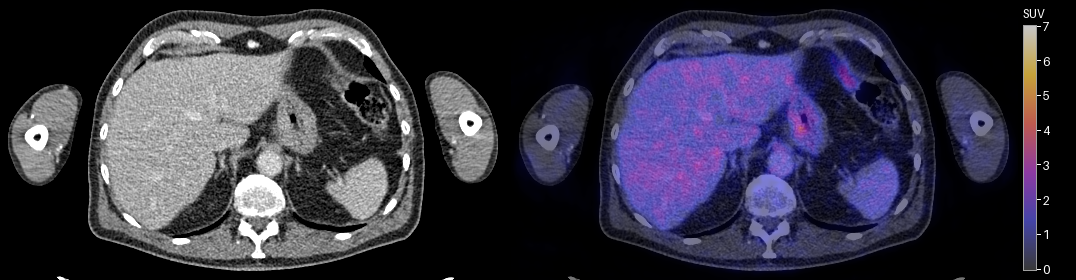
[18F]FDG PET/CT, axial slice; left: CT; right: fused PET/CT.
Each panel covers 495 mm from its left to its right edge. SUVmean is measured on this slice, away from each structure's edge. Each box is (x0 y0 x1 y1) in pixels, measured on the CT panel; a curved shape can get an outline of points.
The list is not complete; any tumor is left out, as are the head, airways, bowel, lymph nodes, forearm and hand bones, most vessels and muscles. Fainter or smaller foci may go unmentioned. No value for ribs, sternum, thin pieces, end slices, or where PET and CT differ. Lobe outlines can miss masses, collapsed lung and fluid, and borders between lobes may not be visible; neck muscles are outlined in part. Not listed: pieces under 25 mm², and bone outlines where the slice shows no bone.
Abdomen.
| Structure | Location | Uptake |
|---|---|---|
| left adrenal gland | (295 159 300 171) | - |
| right adrenal gland | (214 155 227 177) | - |
| liver | (106 52 290 229) | SUVmean 1.8 |
| left lower lobe | (341 227 356 231) | - |
| left upper lobe | (366 58 382 78) | - |
| spleen | (328 159 388 218) | SUVmean 1.4 |
| stomach | (277 81 317 154) | SUVmean 1.9 |
| aorta | (257 150 282 175) | SUVmean 1.6 |
| inferior vena cava | (214 139 234 151) | - |
| portal and splenic vein | (211 96 214 106) | - |
| left deep back muscles | (266 230 334 257) | SUVmean 0.5 |
| right deep back muscles | (194 232 251 255) | SUVmean 0.4 |
| left humerus | (459 111 481 135) | SUVmean 0.6 |
| right humerus | (25 125 47 150) | SUVmean 0.5 |
| vertebrae (parts of two levels) | (235 175 283 215) and (238 221 250 229) and (268 221 277 228) and outline 243,229 253,230 258,236 269,229 277,230 276,234 260,239 259,249 263,253 263,257 252,257 252,253 257,249 257,244 248,235 241,234 | - |
| right ribs | (144 47 151 54) and (114 78 122 94) and (101 124 106 138) and (101 164 106 181) and (123 213 139 226) and (172 238 188 243) | - |
| left ribs | (359 39 370 55) and (391 85 399 98) and (401 121 408 132) and (403 153 408 169) and (385 199 396 212) and (337 233 350 238) | - |